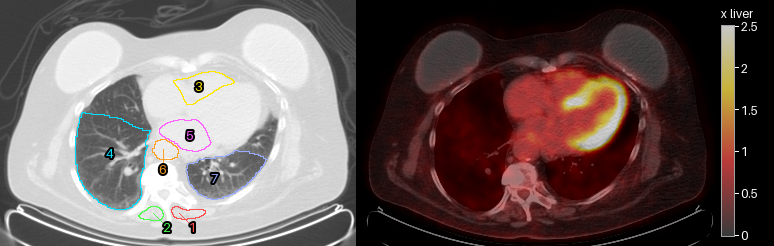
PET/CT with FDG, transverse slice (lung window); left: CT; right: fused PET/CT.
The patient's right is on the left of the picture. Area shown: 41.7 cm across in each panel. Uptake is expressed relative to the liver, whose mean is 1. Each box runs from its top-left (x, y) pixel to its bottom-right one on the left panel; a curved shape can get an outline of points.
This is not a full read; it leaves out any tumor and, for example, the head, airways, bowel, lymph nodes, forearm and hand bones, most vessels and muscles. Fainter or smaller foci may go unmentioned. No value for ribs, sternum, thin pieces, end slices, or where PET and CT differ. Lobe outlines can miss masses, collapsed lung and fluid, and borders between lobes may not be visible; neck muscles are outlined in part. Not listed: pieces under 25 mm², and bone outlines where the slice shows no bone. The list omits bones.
Chest.
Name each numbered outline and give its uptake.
1: left paraspinal muscles
2: right paraspinal muscles, about 0.4 x liver
3: right ventricle, about 0.8 x liver
4: lower lobe of the right lung, about 0.4 x liver
5: left atrium, about 0.8 x liver
6: aorta, about 0.8 x liver
7: lower lobe of the left lung, about 0.4 x liver
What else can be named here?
Middle lobe of the right lung: (83, 75) to (150, 129); about 0.2 x liver
Upper lobe of the left lung: (237, 113) to (277, 158); about 0.2 x liver
Heart muscle: outline (234, 83) (247, 83) (258, 90) (261, 99) (260, 116) (251, 134) (241, 144) (230, 149) (216, 149) (214, 143) (232, 140) (245, 129) (253, 114) (254, 97) (249, 90) (239, 88) (229, 92) (215, 104) (195, 104) (220, 88); peak above the display maximum of 2.5 x liver
Right atrium: (143, 78) to (185, 119); about 0.8 x liver
Left ventricle: (192, 89) to (254, 143); about 1.1 x liver